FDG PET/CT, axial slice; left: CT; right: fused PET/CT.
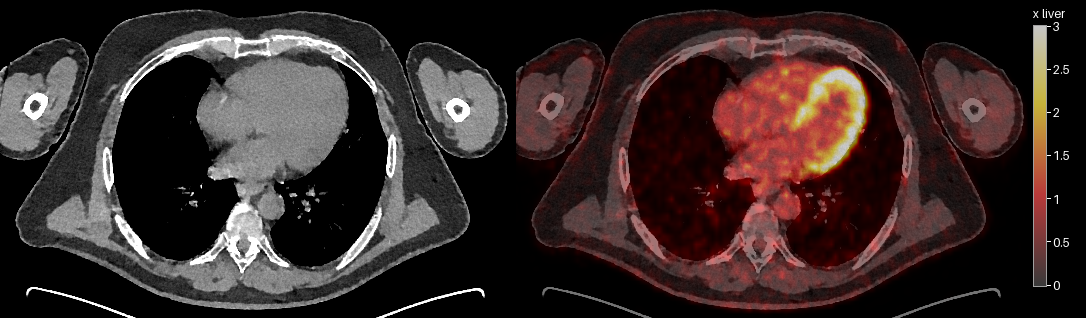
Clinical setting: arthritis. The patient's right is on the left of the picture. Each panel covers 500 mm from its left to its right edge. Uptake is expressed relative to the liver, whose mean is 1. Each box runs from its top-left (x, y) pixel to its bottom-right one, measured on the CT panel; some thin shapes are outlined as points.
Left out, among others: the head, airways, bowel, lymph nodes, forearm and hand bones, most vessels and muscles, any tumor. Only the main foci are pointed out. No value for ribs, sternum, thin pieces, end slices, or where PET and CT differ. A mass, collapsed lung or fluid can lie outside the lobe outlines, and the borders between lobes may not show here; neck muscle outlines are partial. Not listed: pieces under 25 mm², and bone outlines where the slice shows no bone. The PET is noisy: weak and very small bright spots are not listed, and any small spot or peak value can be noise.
Thoracic level.
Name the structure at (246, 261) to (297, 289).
Left deep back muscles, mean uptake 0.5 times the liver's.
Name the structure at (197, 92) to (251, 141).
Right atrium, mean uptake 0.9 times the liver's.
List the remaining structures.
Left ribs: outline (342, 51) (364, 68) (374, 82) (376, 92) (351, 67) (337, 60) and (386, 135) to (394, 177) and outline (380, 208) (376, 228) (364, 248) (342, 268) (337, 269) and (260, 238) to (287, 266)
Left ventricle: (260, 78) to (339, 160); mean uptake 1.3 times the liver's
Right middle lobe: (112, 55) to (209, 199); mean uptake 0.2 times the liver's
Right deep back muscles: (194, 259) to (236, 284); mean uptake 0.4 times the liver's
Right lower lobe: (120, 152) to (237, 260); mean uptake 0.3 times the liver's
Left atrium: (223, 136) to (285, 177); mean uptake 0.9 times the liver's
Left lower lobe: (272, 170) to (383, 266); mean uptake 0.3 times the liver's
Left humerus: (447, 97) to (470, 120); mean uptake 0.2 times the liver's
Left upper lobe: (316, 64) to (387, 182); mean uptake 0.2 times the liver's
Vertebrae (parts of two levels): (226, 204) to (261, 255) and (236, 260) to (249, 272)
Myocardium: outline (317, 68) (328, 68) (344, 81) (350, 104) (348, 117) (330, 154) (316, 166) (298, 171) (289, 166) (288, 161) (303, 161) (313, 156) (331, 134) (340, 114) (340, 93) (335, 82) (328, 77) (314, 78) (300, 90) (285, 117) (261, 119) (280, 103) (294, 82); mean uptake 2.4 times the liver's
Right ventricle: (229, 59) to (313, 120); mean uptake 1.1 times the liver's
Right ribs: outline (166, 50) (172, 53) (173, 57) (155, 64) (120, 101) (124, 87) (135, 73) and (103, 148) to (113, 191) and outline (117, 215) (140, 239) (142, 249) (148, 258) (143, 257) (121, 232) (115, 218) and outline (222, 233) (227, 240) (223, 248) (211, 260) (190, 265) (194, 259) (212, 249)
Right humerus: (23, 92) to (46, 119); mean uptake 0.3 times the liver's
Sternum: (233, 38) to (271, 56)
Aorta: (258, 192) to (284, 219); mean uptake 0.9 times the liver's